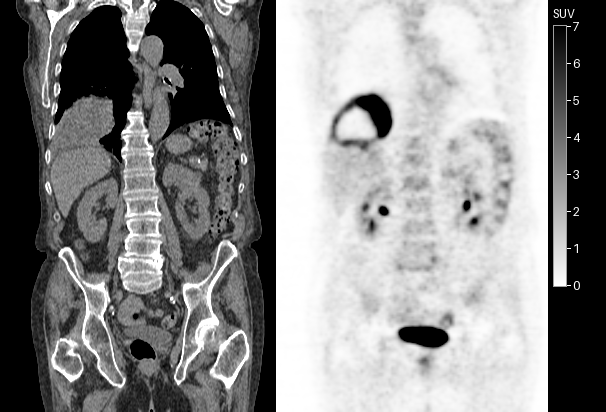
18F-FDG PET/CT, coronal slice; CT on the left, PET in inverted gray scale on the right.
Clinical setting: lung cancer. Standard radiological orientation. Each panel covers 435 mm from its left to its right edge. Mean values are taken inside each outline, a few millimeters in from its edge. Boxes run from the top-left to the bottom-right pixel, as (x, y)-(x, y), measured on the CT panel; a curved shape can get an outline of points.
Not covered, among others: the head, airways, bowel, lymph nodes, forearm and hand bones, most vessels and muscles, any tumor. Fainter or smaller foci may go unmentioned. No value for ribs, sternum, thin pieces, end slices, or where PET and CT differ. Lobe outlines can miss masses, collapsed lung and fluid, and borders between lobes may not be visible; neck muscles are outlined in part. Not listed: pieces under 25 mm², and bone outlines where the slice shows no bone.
The plane lies in the back part of the trunk.
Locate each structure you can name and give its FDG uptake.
Outlined structures:
Left kidney: (163, 163)-(209, 239); SUVmean 2.3
Right kidney: (77, 178)-(117, 241); SUVmean 2.3
Liver: (51, 148)-(110, 216); SUVmean 1.6
Left lower lobe: (163, 90)-(231, 138); SUVmean 0.3
Right lower lobe: outline (125, 62) (130, 66) (132, 80) (129, 90) (129, 108) (125, 114) (125, 121) (119, 136) (114, 137) (117, 142) (120, 140) (119, 160) (115, 154) (109, 151) (106, 145) (111, 143) (109, 140) (115, 134) (119, 123) (116, 103) (112, 98) (111, 92) (92, 89) (91, 91) (78, 93) (67, 102) (64, 102) (60, 96) (61, 92) (74, 82) (90, 79) (91, 77) (99, 77); SUVmean 0.4
Right middle lobe: (56, 99)-(64, 113)
Left upper lobe: (145, 0)-(226, 111); SUVmean 0.3
Right upper lobe: (60, 6)-(127, 91); SUVmean 0.3
Pancreas: (191, 161)-(207, 171); SUVmean 1.4
Stomach: (166, 135)-(192, 154); SUVmean 1.8
Aorta: (149, 94)-(168, 141) and (141, 36)-(162, 66); SUVmean 1.3
Portal and splenic vein: (189, 157)-(197, 162)
Pulmonary artery: (161, 66)-(181, 83); SUVmean 1.6
Left gluteus medius: (222, 258)-(246, 323); SUVmean 0.9
Right gluteus medius: (46, 260)-(75, 340); SUVmean 0.6
Left gluteus minimus: (210, 277)-(228, 325); SUVmean 0.7
Right gluteus minimus: outline (75, 288) (77, 288) (83, 300) (82, 325) (78, 336) (65, 338) (65, 335) (75, 325) (79, 312) (78, 294); SUVmean 0.8
Left psoas: (159, 195)-(179, 265); SUVmean 0.8
Left iliopsoas: (187, 253)-(214, 282); SUVmean 0.8
Right psoas: (108, 195)-(122, 257); SUVmean 0.8
Right iliopsoas: (87, 273)-(103, 282)
Left ilium, acetabulum and ischium: outline (222, 240) (228, 240) (234, 245) (237, 256) (226, 264) (210, 288) (210, 308) (218, 323) (212, 329) (205, 331) (205, 342) (202, 349) (188, 361) (184, 379) (177, 385) (174, 379) (175, 367) (181, 357) (183, 333) (188, 314) (188, 307) (183, 297) (183, 285) (185, 283) (199, 283) (210, 274) (214, 267) (218, 245); SUVmean 0.9
Right ilium, acetabulum and ischium: outline (62, 247) (69, 247) (72, 251) (81, 279) (93, 285) (102, 283) (106, 298) (102, 319) (110, 337) (113, 360) (120, 374) (125, 378) (122, 387) (112, 385) (101, 374) (97, 368) (95, 354) (88, 349) (81, 338) (86, 308) (85, 298) (83, 290) (71, 276) (64, 260) (58, 256); SUVmean 0.9
Sacrum: (123, 277)-(160, 293); SUVmean 1.3
Left femur: (199, 324)-(248, 389); SUVmean 0.5
Right femur: (51, 339)-(82, 383); SUVmean 0.4
Left humerus: (224, 0)-(237, 5)
Left scapula: (214, 0)-(232, 16); SUVmean 1.0
Right scapula: outline (69, 0) (73, 0) (73, 6) (72, 8) (70, 8) (69, 10) (67, 10) (66, 12) (64, 12) (62, 16) (60, 17) (59, 20) (57, 20) (55, 22) (53, 26) (52, 33) (50, 34) (50, 48) (49, 49) (49, 59) (48, 60) (48, 63) (47, 64) (47, 95) (49, 97) (49, 106) (43, 106) (43, 103) (42, 102) (42, 86) (43, 85) (43, 81) (44, 80) (44, 73) (45, 72) (45, 67) (46, 66) (46, 60) (47, 59) (47, 56) (48, 55) (48, 47) (50, 44) (50, 30) (51, 29) (51, 24) (48, 18) (48, 13) (47, 11) (48, 9) (50, 8) (50, 7) (52, 7) (52, 8) (53, 9) (55, 9) (56, 11) (60, 11) (61, 9) (63, 9) (64, 7) (66, 7) (68, 5) (68, 2) and (34, 0)-(38, 1); SUVmean 0.8
Vertebrae (parts of 13 levels): (116, 0)-(148, 18) and (126, 19)-(144, 33) and (127, 34)-(141, 48) and (128, 47)-(136, 51) and (128, 112)-(141, 113) and (122, 114)-(146, 132) and (121, 135)-(151, 151) and (122, 154)-(153, 171) and (123, 172)-(157, 194) and (125, 197)-(160, 216) and (126, 217)-(160, 237) and (125, 238)-(160, 257) and (117, 257)-(162, 276); SUVmean 1.9
Right ribs: (88, 0)-(115, 8) and (122, 17)-(124, 21) and (68, 21)-(78, 33) and (60, 43)-(66, 55) and (55, 64)-(60, 76) and (54, 84)-(59, 96) and (51, 103)-(56, 115) and (48, 125)-(53, 139) and (45, 150)-(49, 164) and (46, 182)-(50, 194)
Left ribs: (149, 2)-(154, 10) and (191, 7)-(201, 16) and (205, 24)-(212, 36) and (212, 45)-(217, 57) and (217, 66)-(221, 78) and (219, 86)-(225, 98) and (226, 105)-(233, 117) and (233, 127)-(240, 139) and (240, 154)-(245, 164) and (238, 184)-(242, 190)
Increased uptake in or close to the left kidney lies at (186, 200)-(193, 211), (193, 217)-(201, 226) and (198, 193)-(203, 199); highest among them: peak above SUV 7, the top of the scale. Increased uptake in or close to the right kidney lies at (86, 204)-(91, 211), (92, 219)-(98, 231) and (102, 206)-(111, 214); highest among them: peak above SUV 7, the top of the scale.
Increased uptake in the chest, right of the midline, next to the right lower lobe covers (53, 92)-(116, 139) (peak above SUV 7, the top of the scale). A focus of increased uptake lies in the chest, left of the midline, at (208, 131)-(220, 139); peak SUV 3.3 in this picture. A focus of increased uptake lies in the chest, left of the midline, at (198, 131)-(201, 134); peak SUV 2.9 in this picture.
There is increased uptake outside the named organs at (227, 184)-(231, 186) (peak SUV 4.6 in this picture). Uptake is also increased at (122, 326)-(171, 347), (65, 139)-(91, 149) and (170, 316)-(174, 323) (highest among them: peak above SUV 7, the top of the scale).